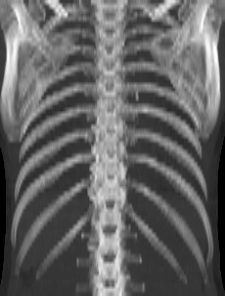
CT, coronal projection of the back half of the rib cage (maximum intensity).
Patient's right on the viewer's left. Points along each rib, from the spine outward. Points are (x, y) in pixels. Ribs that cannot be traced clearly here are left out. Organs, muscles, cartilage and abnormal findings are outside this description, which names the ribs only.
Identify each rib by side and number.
Right rib 2: (58, 12)
Right rib 3: (59, 22)
Right rib 4: (80, 33)
Right rib 5: (80, 49)
Right rib 6: (79, 66) (58, 75)
Right rib 7: (80, 87) (58, 96) (38, 110)
Right rib 8: (80, 109) (59, 118) (38, 131)
Right rib 9: (80, 133) (59, 144) (38, 158)
Right rib 10: (79, 158) (59, 169) (38, 184)
Right rib 11: (80, 186) (58, 204) (37, 225)
Right rib 12: (79, 224) (57, 249) (38, 272)
Left rib 1: (137, 1)
Left rib 2: (158, 10) (180, 26)
Left rib 3: (138, 16)
Left rib 4: (138, 28) (158, 31)
Left rib 5: (138, 45)
Left rib 6: (138, 66) (159, 71)
Left rib 7: (138, 87) (159, 91) (180, 104)
Left rib 8: (138, 108) (159, 113) (180, 126)
Left rib 9: (138, 133) (159, 139) (179, 154)
Left rib 10: (138, 158) (159, 167) (180, 183)
Left rib 11: (138, 187) (158, 201) (179, 222)
Left rib 12: (137, 220) (157, 243) (178, 270)